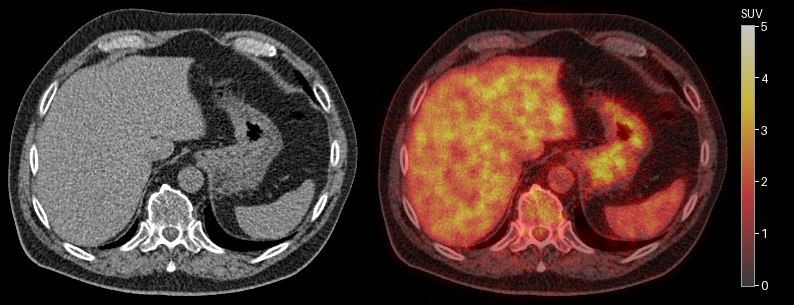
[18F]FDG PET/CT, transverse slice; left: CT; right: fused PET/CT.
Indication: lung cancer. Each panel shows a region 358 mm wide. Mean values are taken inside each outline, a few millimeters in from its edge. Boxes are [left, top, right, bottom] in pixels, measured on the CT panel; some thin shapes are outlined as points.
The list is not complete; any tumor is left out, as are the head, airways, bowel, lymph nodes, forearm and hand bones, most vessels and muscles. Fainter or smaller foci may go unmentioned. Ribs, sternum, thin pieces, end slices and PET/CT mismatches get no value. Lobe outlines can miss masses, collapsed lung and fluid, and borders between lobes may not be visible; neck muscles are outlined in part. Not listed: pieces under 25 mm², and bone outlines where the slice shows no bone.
Lower chest and upper abdomen.
[{"structure": "liver", "location": "[38, 56, 207, 244]", "uptake": "SUVmean 2.6"}, {"structure": "left lower lobe", "location": "outline 208,205 219,228 232,238 278,241 265,248 247,251 220,246 206,229 205,208"}, {"structure": "right lower lobe", "location": "[105, 222, 136, 248]"}, {"structure": "left upper lobe", "location": "[299, 75, 310, 94]"}, {"structure": "spleen", "location": "[234, 179, 313, 238]", "uptake": "SUVmean 1.9, below the liver"}, {"structure": "stomach", "location": "[195, 90, 282, 194]", "uptake": "SUVmean 2.4; in or next to it: peak SUV 4.0 in this picture"}, {"structure": "aorta", "location": "[177, 167, 204, 192]", "uptake": "SUVmean 1.6, below the liver"}, {"structure": "inferior vena cava", "location": "[148, 147, 165, 160]"}, {"structure": "left deep back muscles", "location": "[177, 250, 238, 275]", "uptake": "SUVmean 0.8"}, {"structure": "right deep back muscles", "location": "[103, 250, 165, 272]", "uptake": "SUVmean 0.9"}, {"structure": "vertebrae (parts of two levels)", "location": "[140, 185, 199, 252] and [168, 261, 174, 271]", "uptake": "SUVmean 2.3"}, {"structure": "right ribs", "location": "[40, 82, 56, 115] and [31, 147, 37, 174] and [34, 198, 48, 228] and [121, 223, 148, 250] and [65, 244, 93, 260]"}, {"structure": "left ribs", "location": "[314, 85, 330, 112] and [331, 142, 338, 166] and [311, 196, 325, 220] and outline 196,222 199,223 202,233 219,247 221,252 211,251 195,237 193,226 and [251, 244, 287, 263]"}]